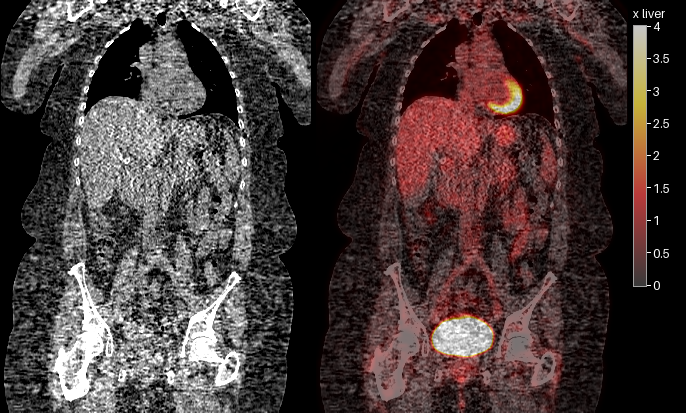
[18F]FDG PET/CT, coronal slice; left: CT; right: fused PET/CT.
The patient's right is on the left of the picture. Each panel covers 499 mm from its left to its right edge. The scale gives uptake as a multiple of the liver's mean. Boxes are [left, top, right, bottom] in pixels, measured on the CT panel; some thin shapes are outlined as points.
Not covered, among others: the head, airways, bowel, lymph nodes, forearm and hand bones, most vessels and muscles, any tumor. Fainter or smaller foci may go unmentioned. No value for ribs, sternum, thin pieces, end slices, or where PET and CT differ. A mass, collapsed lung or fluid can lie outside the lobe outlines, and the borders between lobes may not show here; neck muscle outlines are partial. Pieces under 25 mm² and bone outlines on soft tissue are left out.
The plane lies in the middle of the trunk.
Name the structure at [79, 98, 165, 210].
Liver, mean uptake on this slice 1.0 times the whole liver's mean.
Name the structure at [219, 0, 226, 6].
Left scapula.
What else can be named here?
Right ribs: [120, 28, 128, 33] and [105, 41, 112, 46] and [94, 56, 100, 62] and [89, 70, 93, 77] and [83, 86, 88, 91] and [80, 103, 85, 109] and [79, 117, 82, 123] and [76, 136, 79, 144] and [74, 158, 78, 164] and [76, 177, 79, 184]
Left atrium: [149, 67, 182, 100]; mean uptake 0.9 times the liver's
Right middle lobe: [88, 67, 140, 96]; mean uptake 0.2 times the liver's
Right external iliac vein: [115, 309, 123, 323]
Right gluteus minimus: [69, 289, 82, 336]; mean uptake 0.3 times the liver's
Right iliac artery: outline 152,256 154,256 154,263 140,277 137,285 133,285 134,275 and [122, 297, 128, 307]
Right scapula: [101, 0, 106, 2]
Right ilium and acetabulum: outline 77,262 84,264 84,280 89,296 111,334 111,355 106,355 105,344 95,334 83,333 82,331 84,318 83,297 75,275 69,273; mean uptake 0.4 times the liver's
Urinary bladder: [121, 341, 164, 352]; peak above 4 times the liver's mean, the top of the scale
Myocardium: [172, 78, 205, 112]; mean uptake 3.7 times the liver's
Right common iliac vein: [143, 248, 153, 261]
Left gluteus medius: [224, 284, 243, 346]; mean uptake 0.3 times the liver's
Left iliopsoas: outline 179,236 189,252 194,296 208,293 223,281 226,281 222,292 215,297 213,302 194,314 188,312 188,306 174,282 175,246; mean uptake 0.2 times the liver's
Stomach: [170, 123, 204, 147]; mean uptake 1.1 times the liver's
Pulmonary artery: [169, 50, 184, 62]; mean uptake 0.8 times the liver's
Left iliac vein: [177, 299, 184, 318]
Right atrium: [143, 89, 154, 102]
Left humerus: [235, 0, 262, 21]; mean uptake 0.4 times the liver's
Left ilium and acetabulum: outline 231,272 235,272 239,280 223,297 215,310 211,322 215,342 196,340 193,343 189,343 185,355 180,356 191,316 207,308 217,298 227,285; mean uptake 0.4 times the liver's
Left lower lobe: outline 210,105 235,108 237,111 237,125 228,116 224,116 221,113 200,113 199,115 179,119 180,117 195,114 203,107 209,107; mean uptake 0.3 times the liver's
Right inferior pubic (ischiopubic) ramus: [118, 368, 126, 381]
Left common iliac vein: [154, 249, 162, 266]
Right femur: [54, 332, 102, 400]; mean uptake 0.3 times the liver's
Left ribs: [191, 23, 199, 31] and [210, 38, 215, 44] and [221, 56, 226, 62] and [230, 72, 234, 77] and [235, 88, 238, 96] and [237, 105, 241, 112] and [238, 120, 243, 128] and [240, 138, 243, 145] and [242, 158, 246, 164] and [240, 182, 243, 188]
Right upper lobe: [98, 21, 148, 69]; mean uptake 0.2 times the liver's
Aorta: [161, 171, 172, 210] and [156, 40, 176, 56] and [166, 161, 168, 169]; mean uptake 0.7 times the liver's
Left upper lobe: [178, 22, 235, 107]; mean uptake 0.2 times the liver's
Left ventricle: [175, 83, 196, 104]; mean uptake 1.1 times the liver's
Right iliopsoas: outline 134,246 135,258 128,293 121,305 115,310 109,323 106,323 94,305 87,286 87,280 91,281 102,296 109,297 119,264 127,250 132,249; mean uptake 0.3 times the liver's
Right humerus: [65, 0, 92, 21]; mean uptake 0.5 times the liver's
Left gluteus minimus: [214, 308, 225, 346]; mean uptake 0.3 times the liver's
Inferior vena cava: [143, 160, 157, 241] and [141, 100, 158, 116]; mean uptake 0.7 times the liver's
Left inferior pubic (ischiopubic) ramus: [165, 369, 173, 383]
Right lower lobe: outline 110,91 139,91 139,93 134,99 120,96 105,97 97,100 85,113 88,97
Left iliac artery: [163, 253, 173, 280]
Pancreas: [178, 151, 189, 166]; mean uptake 0.6 times the liver's
Left femur: [190, 337, 238, 386]; mean uptake 0.2 times the liver's
Spleen: [224, 132, 238, 184]; mean uptake 0.7 times the liver's
Right gluteus medius: [49, 278, 75, 349]; mean uptake 0.3 times the liver's
On PET there is increased uptake at [115, 315, 176, 356], in or next to the urinary bladder (peak above 4 times the liver's mean, the top of the scale). The bladder's uptake reaches beyond its CT outline.